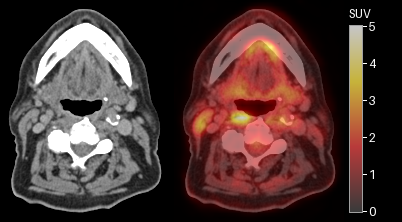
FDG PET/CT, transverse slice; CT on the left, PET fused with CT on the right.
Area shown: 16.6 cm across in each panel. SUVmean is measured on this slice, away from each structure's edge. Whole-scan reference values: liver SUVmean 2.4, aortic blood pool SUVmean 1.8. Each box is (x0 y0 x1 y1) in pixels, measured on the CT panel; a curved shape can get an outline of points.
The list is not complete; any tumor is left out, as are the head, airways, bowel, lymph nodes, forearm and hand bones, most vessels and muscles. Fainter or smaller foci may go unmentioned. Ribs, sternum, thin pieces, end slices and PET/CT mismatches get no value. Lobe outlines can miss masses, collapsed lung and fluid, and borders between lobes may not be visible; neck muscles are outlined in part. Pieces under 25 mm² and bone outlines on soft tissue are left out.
Level of the middle cervical spine.
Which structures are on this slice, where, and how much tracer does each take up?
Cervical vertebrae (parts of two levels): (72 119 94 142) and (49 130 68 145) and (71 135 76 142) and (89 136 97 143) and (100 139 111 146) and outline 52,141 64,141 65,143 68,143 68,146 70,147 71,151 73,152 75,155 79,156 80,158 82,158 83,156 90,155 91,153 97,148 98,144 99,144 100,146 107,146 108,147 111,147 111,148 109,149 107,152 97,152 96,154 89,155 88,157 85,159 85,162 84,163 84,166 85,168 81,168 80,166 75,166 74,168 74,167 72,166 72,163 74,162 74,159 72,158 71,153 67,151 61,151 60,149 54,149 53,148 51,148
A focus of increased uptake lies at the level of the middle of the neck, right of the midline, in front of the spine, at (58 113 74 122); SUV up to 4.8 here. A focus of increased uptake lies at the level of the middle of the neck, over 4 cm in front of the spine, at (91 45 98 50); SUV up to 3.8 here.